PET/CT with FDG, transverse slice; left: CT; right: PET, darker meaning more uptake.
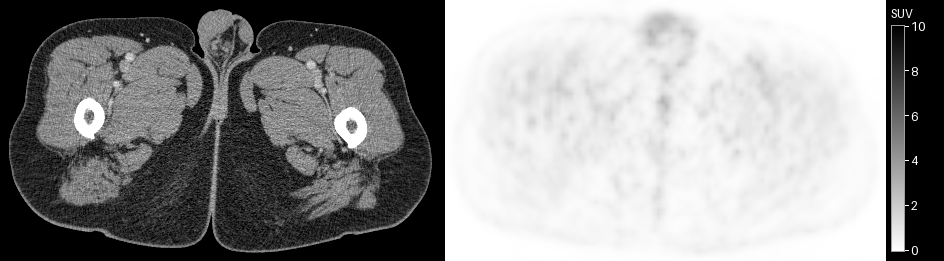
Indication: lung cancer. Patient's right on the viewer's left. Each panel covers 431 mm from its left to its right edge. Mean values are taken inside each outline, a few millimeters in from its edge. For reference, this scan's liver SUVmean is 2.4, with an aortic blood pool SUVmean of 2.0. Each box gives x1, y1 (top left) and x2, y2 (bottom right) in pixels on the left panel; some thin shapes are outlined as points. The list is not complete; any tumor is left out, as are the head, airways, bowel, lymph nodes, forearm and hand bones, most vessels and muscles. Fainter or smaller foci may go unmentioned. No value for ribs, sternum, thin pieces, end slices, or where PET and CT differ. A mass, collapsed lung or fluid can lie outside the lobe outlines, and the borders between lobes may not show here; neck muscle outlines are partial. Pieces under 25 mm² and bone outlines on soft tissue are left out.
Upper thighs.
Left gluteus maximus: x1=318 y1=164 x2=368 y2=205. Right gluteus maximus: x1=70 y1=163 x2=116 y2=199. Left femur: x1=334 y1=107 x2=367 y2=147. The right femur is at x1=74 y1=98 x2=104 y2=138.